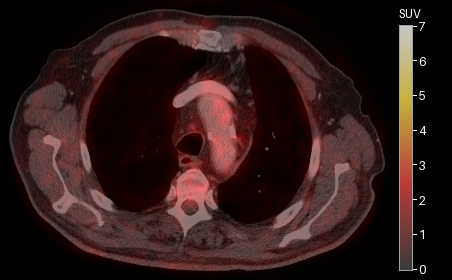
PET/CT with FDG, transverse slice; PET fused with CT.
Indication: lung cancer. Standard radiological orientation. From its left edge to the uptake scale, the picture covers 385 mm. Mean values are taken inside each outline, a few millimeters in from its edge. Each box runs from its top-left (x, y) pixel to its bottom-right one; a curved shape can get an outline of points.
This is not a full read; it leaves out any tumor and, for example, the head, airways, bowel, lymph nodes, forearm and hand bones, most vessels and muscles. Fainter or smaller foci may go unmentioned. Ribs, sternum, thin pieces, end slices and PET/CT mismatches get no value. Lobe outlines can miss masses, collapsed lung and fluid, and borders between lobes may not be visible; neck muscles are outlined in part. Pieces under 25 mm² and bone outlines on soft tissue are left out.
The slice passes through the chest.
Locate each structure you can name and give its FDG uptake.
Anatomy and uptake:
- Left upper lobe: (219, 48) to (310, 222); SUVmean about 0.3
- Right upper lobe: (88, 37) to (201, 210); SUVmean about 0.3
- Aorta: (199, 94) to (234, 169); SUVmean about 1.6
- Left deep back muscles: (191, 222) to (224, 249); SUVmean about 0.4
- Right deep back muscles: (146, 216) to (181, 242); SUVmean about 0.6
- Left scapula: outline (339, 163) (347, 163) (348, 168) (339, 175) (336, 194) (332, 200) (310, 224) (309, 236) (296, 238) (282, 245) (285, 235) (303, 227) (330, 199) (335, 190) (335, 166)
- Right scapula: outline (47, 135) (59, 140) (54, 159) (68, 191) (99, 212) (100, 224) (95, 214) (80, 203) (73, 203) (64, 212) (54, 208) (64, 188) (52, 164) (53, 148) (44, 141); SUVmean about 0.9
- Sternum: (196, 30) to (221, 50)
- Vertebrae (parts of two levels): (179, 170) to (207, 186) and (168, 185) to (210, 233)
- Right ribs: (82, 143) to (90, 170) and (167, 187) to (175, 199) and (91, 190) to (113, 210)
- Left ribs: (309, 140) to (319, 178) and (206, 191) to (216, 208) and (271, 202) to (301, 227)